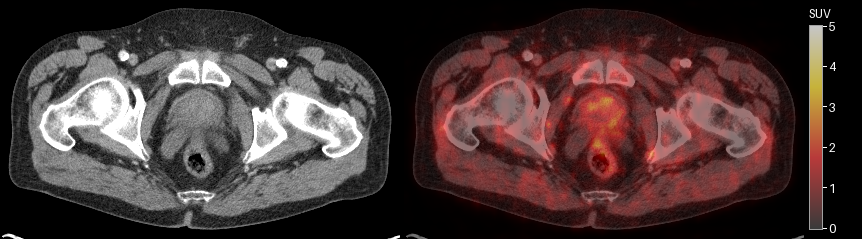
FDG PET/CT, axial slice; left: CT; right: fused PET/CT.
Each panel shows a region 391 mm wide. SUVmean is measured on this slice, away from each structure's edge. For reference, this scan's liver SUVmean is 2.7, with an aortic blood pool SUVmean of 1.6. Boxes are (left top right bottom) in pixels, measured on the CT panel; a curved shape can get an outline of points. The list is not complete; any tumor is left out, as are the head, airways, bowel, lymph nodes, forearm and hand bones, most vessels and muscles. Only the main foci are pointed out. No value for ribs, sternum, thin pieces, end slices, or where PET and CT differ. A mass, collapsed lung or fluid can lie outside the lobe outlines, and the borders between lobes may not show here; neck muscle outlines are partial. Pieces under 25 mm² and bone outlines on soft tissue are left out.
Pelvis.
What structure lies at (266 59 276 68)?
Left femoral vein.
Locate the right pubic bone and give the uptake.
At (168 59 198 84); SUVmean 1.0.
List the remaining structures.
Left gluteus maximus: (212 159 361 215); SUVmean 0.8
Right gluteus maximus: (37 149 171 208); SUVmean 0.9
Left acetabulum and ischium: (243 108 285 165); SUVmean 0.8
Right acetabulum and ischium: (102 86 147 159); SUVmean 0.8
Right femoral vein: (128 54 138 64)
Right iliopsoas: (86 54 116 73); SUVmean 1.0
Left iliopsoas: (291 68 322 95); SUVmean 0.9
Left pubic bone: (202 59 230 85); SUVmean 1.4
Left femur: (271 89 361 157); SUVmean 0.5
Right femur: (40 76 129 150); SUVmean 0.6
Left femoral artery: (277 59 285 67)
Coccyx or lowest sacrum: (182 191 213 201)
Right femoral artery: (118 51 127 59)